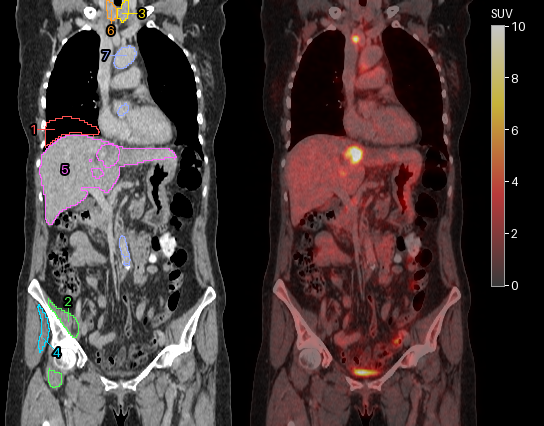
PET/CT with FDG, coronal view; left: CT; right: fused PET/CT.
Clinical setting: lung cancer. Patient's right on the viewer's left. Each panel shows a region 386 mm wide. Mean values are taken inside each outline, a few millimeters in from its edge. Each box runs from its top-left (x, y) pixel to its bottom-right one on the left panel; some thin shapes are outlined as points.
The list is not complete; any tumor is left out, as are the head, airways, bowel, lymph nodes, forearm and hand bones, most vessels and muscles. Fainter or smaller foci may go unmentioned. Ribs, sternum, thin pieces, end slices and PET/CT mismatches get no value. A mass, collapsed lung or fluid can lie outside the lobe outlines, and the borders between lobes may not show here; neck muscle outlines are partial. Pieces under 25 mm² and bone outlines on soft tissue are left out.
The plane lies in the middle of the trunk.
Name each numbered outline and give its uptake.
1: right lower lobe, SUVmean about 0.4
2: right iliopsoas, SUVmean about 0.8
3: left thyroid lobe, SUVmean about 1.2
4: right gluteus minimus, SUVmean about 0.8
5: liver, SUVmean about 2.1
6: right thyroid lobe, SUVmean about 1.1
7: aorta, SUVmean about 1.6
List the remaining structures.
Urinary bladder: (102, 366) to (135, 376); peak over SUV 10, where the scale ends
Gallbladder: (77, 199) to (89, 207)
Left lower lobe: (175, 107) to (202, 157); SUVmean about 0.3
Right middle lobe: (45, 92) to (97, 125); SUVmean about 0.3
Left upper lobe: (137, 28) to (195, 121); SUVmean about 0.3
Right upper lobe: (46, 32) to (99, 95); SUVmean about 0.4
Pancreas: (93, 206) to (112, 230) and (130, 197) to (144, 217); SUVmean about 1.8
Stomach: (143, 158) to (176, 226); SUVmean about 2.0
Myocardium: outline (143, 105) (155, 105) (169, 118) (173, 136) (167, 144) (141, 144) (133, 136) (129, 124) (151, 141) (164, 141) (168, 138) (168, 126) (163, 118) (153, 110) (141, 108); SUVmean about 1.4
Left atrium: (132, 105) to (139, 113) and (117, 101) to (119, 104)
Right atrium: (97, 105) to (128, 140); SUVmean about 1.4
Left ventricle: (128, 109) to (167, 140); SUVmean about 1.5
Right ventricle: (125, 133) to (140, 144)
Left external iliac artery: (157, 330) to (163, 335)
Left iliac artery: (160, 297) to (162, 305)
Right iliac artery: (76, 300) to (79, 314)
Right common iliac artery: (121, 272) to (124, 279)
Left external iliac or femoral vein: (158, 336) to (164, 346)
Right external iliac vein: (80, 323) to (86, 335)
Portal and splenic vein: outline (82, 188) (98, 188) (102, 191) (103, 198) (110, 205) (110, 209) (101, 207) (95, 197) (92, 196) (92, 193) and (128, 205) to (133, 209); SUVmean about 1.6
Pulmonary artery: (110, 68) to (139, 87); SUVmean about 2.1
Left gluteus medius: (206, 306) to (214, 350); SUVmean about 0.8
Right gluteus medius: (25, 298) to (38, 356); SUVmean about 0.8
Left gluteus minimus: (195, 312) to (205, 356); SUVmean about 0.8
Left iliopsoas: outline (201, 295) (202, 299) (197, 306) (197, 311) (181, 328) (177, 341) (167, 341) (165, 328) (168, 323) (174, 321) (190, 308) and (176, 364) to (192, 382); SUVmean about 0.9
Left hip bone: outline (208, 287) (213, 289) (214, 297) (203, 306) (197, 315) (188, 350) (177, 350) (169, 365) (151, 367) (136, 383) (134, 389) (123, 387) (125, 381) (134, 379) (145, 370) (165, 347) (179, 344) (184, 328) (189, 319) (198, 311); SUVmean about 1.8
Right ilium and acetabulum: outline (31, 280) (37, 281) (42, 297) (47, 302) (49, 309) (83, 351) (86, 363) (81, 367) (76, 365) (74, 358) (67, 350) (53, 348) (51, 342) (53, 334) (48, 313) (27, 290); SUVmean about 1.7
Right pubic bone: (100, 375) to (118, 389)
Left clavicle: (142, 6) to (152, 18)
Right clavicle: (84, 8) to (95, 18); SUVmean about 0.6
Right femur: (54, 347) to (75, 369) and (42, 420) to (48, 425); SUVmean about 0.7
Right ribs: (78, 26) to (89, 31) and (62, 39) to (66, 44) and (52, 56) to (56, 61) and (46, 73) to (49, 76) and (43, 83) to (47, 87) and (41, 98) to (44, 108) and (41, 120) to (44, 130) and (41, 141) to (44, 147) and (36, 160) to (39, 166) and (39, 191) to (42, 200)
Left ribs: (147, 21) to (157, 29) and (168, 36) to (172, 40) and (184, 49) to (187, 55) and (191, 66) to (195, 70) and (195, 77) to (197, 82) and (196, 90) to (199, 97) and (198, 114) to (202, 123) and (198, 135) to (202, 144) and (204, 156) to (206, 162) and (203, 186) to (205, 196)
Focal uptake in the chest, near the midline, at (106, 34) to (116, 50): peak SUV 9.8 in this picture.
There is increased uptake outside the named organs at (148, 338) to (154, 344) (peak SUV 5.2 in this picture). Uptake is also increased at (99, 145) to (117, 164) and (95, 171) to (100, 175) (highest among them: peak over SUV 10, where the scale ends).